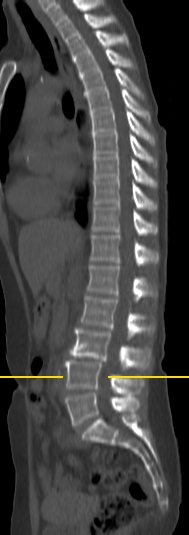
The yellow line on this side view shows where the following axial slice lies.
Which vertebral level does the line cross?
The slice is at L4.
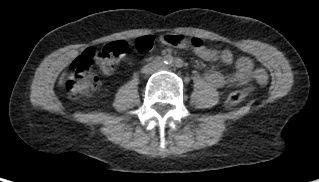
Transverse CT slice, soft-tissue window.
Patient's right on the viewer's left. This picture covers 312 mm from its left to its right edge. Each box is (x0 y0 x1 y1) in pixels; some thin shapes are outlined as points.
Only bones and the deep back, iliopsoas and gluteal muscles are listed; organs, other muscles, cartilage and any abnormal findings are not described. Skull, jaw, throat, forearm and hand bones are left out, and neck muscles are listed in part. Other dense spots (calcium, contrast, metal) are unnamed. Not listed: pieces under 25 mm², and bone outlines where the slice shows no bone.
Part of L3: (148 121 155 128). L4 vertebra: outline 161,71 172,73 181,80 181,103 187,112 178,119 171,115 166,117 162,147 158,118 151,115 141,122 133,113 144,103 150,77. Left deep back muscles at (167 119 221 153). Right deep back muscles at (104 120 158 154). Left psoas at (192 76 216 107). Right psoas at (115 79 138 109).